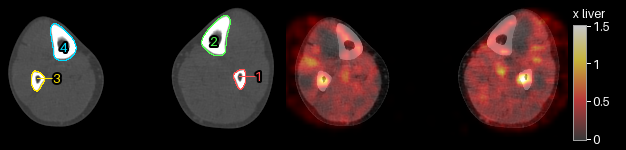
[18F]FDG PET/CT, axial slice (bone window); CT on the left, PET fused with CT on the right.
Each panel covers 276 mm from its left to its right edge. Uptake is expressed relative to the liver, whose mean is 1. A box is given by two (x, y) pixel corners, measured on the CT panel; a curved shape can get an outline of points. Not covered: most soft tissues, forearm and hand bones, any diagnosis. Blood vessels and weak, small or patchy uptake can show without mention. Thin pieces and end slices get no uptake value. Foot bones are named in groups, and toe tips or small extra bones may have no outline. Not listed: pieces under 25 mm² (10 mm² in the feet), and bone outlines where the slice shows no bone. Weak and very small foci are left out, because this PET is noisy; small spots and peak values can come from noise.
The slice passes through the lower legs.
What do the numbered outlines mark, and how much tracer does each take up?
1: left fibula, overlapped by the focus
2: left tibia, mean uptake 0.3 times the liver's
3: right fibula
4: right tibia, mean uptake 0.4 times the liver's
There is a focus of increased uptake at the edge of the left fibula (peak above 1.5 times the liver's mean, the top of the scale), at (231, 74)-(243, 83). A blood vessel, other physiologic uptake, inflammation or a lesion can look like this.